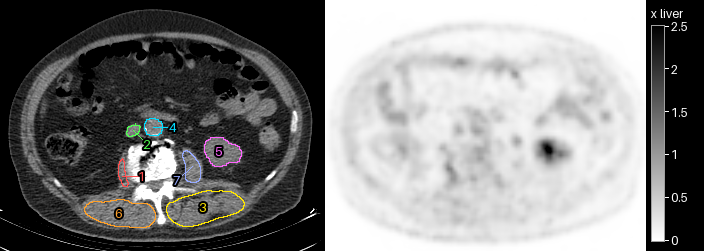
18F-FDG PET/CT, axial view; left: CT; right: PET, darker meaning more uptake.
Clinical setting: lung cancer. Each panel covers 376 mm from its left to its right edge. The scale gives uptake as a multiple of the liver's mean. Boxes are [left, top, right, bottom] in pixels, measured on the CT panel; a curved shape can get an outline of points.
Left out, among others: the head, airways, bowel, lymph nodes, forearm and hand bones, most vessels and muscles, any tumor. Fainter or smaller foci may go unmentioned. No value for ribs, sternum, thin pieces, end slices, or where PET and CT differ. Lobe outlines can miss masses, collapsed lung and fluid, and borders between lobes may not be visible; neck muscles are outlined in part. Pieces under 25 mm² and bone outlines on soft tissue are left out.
Abdominal level.
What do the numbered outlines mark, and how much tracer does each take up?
1: right psoas muscle
2: IVC
3: left paraspinal muscles, about 0.3 x liver
4: aorta, about 0.7 x liver
5: left kidney, about 1.4 x liver
6: right paraspinal muscles, about 0.4 x liver
7: left psoas muscle, about 0.4 x liver
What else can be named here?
Vertebrae (parts of two levels): [130, 145, 175, 181] and outline 167,184 172,184 176,189 178,188 186,188 187,189 191,189 193,190 193,191 184,191 183,190 179,190 174,188 173,189 171,189 169,191 171,195 171,197 169,197 167,195 163,194 160,198 159,205 160,206 161,212 164,218 164,221 162,223 158,223 159,214 158,213 158,211 154,201 150,198 143,198 142,197 142,194 145,191 145,190 150,190 152,192 156,193 161,188 and [133, 185, 145, 200]
Right rib: [54, 180, 59, 186]
Left rib: [266, 172, 275, 180]
Increased uptake in or close to the left kidney lies at [218, 144, 227, 154]; peak above the display maximum of 2.5 x liver.